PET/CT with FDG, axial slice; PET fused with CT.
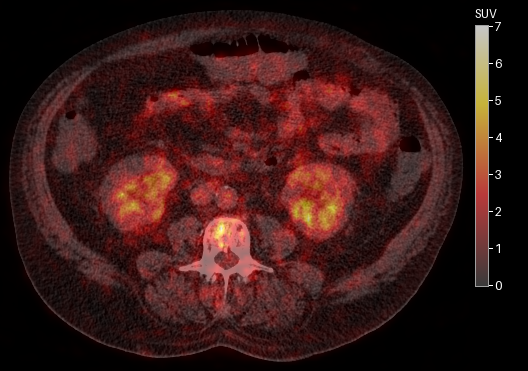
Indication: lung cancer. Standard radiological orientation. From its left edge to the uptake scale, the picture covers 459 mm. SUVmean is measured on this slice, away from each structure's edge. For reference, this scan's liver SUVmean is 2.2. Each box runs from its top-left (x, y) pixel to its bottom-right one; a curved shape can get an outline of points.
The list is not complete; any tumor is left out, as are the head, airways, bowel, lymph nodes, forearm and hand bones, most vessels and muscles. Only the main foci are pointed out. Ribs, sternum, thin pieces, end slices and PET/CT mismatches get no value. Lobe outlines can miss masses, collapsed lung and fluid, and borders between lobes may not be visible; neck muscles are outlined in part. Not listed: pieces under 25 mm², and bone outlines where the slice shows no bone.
Abdominal level.
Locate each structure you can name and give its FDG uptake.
| Structure | Location | Uptake |
|---|---|---|
| left kidney | (281, 162) to (353, 238) | SUVmean about 2.9, above the liver |
| right kidney | (101, 156) to (176, 229) | SUVmean about 2.3, similar to the liver |
| aorta | (215, 185) to (237, 207) | SUVmean about 2.2, similar to the liver |
| inferior vena cava | (190, 182) to (214, 204) | SUVmean about 2.1, similar to the liver |
| left deep back muscles | (232, 276) to (300, 326) | SUVmean about 0.9 |
| right deep back muscles | (149, 274) to (220, 321) | SUVmean about 1.0 |
| left psoas | (258, 216) to (293, 256) | SUVmean about 1.0 |
| right psoas | (169, 216) to (199, 252) | SUVmean about 1.1 |
| vertebra | outline (220, 217) (242, 222) (248, 230) (249, 256) (273, 270) (254, 269) (246, 275) (232, 272) (226, 279) (225, 292) (222, 273) (210, 273) (207, 278) (206, 273) (197, 269) (180, 269) (203, 258) (204, 231) (210, 222) | SUVmean about 2.5 |
Increased uptake in or close to the left kidney lies at (300, 201) to (311, 224), (320, 214) to (327, 225) and (327, 203) to (336, 214); highest among them: peak SUV 6.1 in this picture. On PET there is increased uptake at (128, 202) to (137, 208) and (163, 177) to (168, 181), in or next to the right kidney (brightest of these: peak SUV 4.5 in this picture).